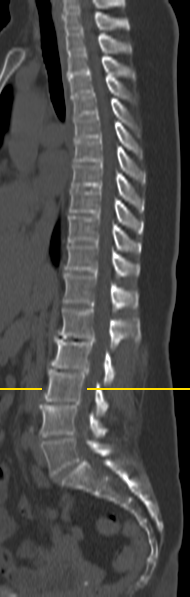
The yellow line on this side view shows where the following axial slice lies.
The line runs through the body of L3.
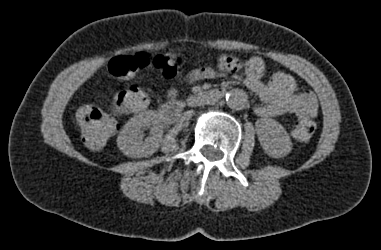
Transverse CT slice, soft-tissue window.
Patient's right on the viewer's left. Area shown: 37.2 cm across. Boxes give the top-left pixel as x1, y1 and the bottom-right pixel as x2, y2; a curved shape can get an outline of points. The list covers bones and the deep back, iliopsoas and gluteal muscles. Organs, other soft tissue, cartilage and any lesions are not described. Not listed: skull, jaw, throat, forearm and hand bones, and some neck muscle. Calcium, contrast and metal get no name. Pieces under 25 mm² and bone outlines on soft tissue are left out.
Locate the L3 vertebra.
Outline 210,112 221,112 237,121 240,137 233,163 247,184 242,184 232,174 225,175 212,165 199,193 204,163 201,160 186,163 182,157 176,156 193,147 197,121.
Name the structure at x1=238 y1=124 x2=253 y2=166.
Left psoas.
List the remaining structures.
Left deep back muscles: x1=209 y1=175 x2=276 y2=210
Right deep back muscles: x1=124 y1=164 x2=197 y2=205
Right psoas: x1=161 y1=114 x2=187 y2=150